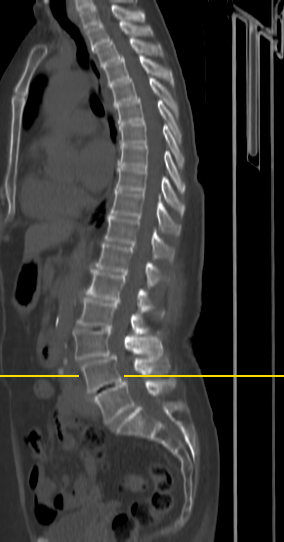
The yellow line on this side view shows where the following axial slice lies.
The line runs through the body of L4.
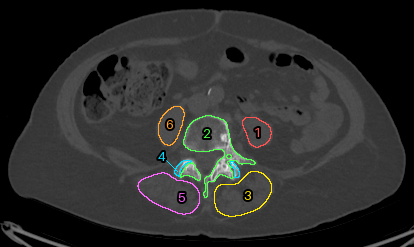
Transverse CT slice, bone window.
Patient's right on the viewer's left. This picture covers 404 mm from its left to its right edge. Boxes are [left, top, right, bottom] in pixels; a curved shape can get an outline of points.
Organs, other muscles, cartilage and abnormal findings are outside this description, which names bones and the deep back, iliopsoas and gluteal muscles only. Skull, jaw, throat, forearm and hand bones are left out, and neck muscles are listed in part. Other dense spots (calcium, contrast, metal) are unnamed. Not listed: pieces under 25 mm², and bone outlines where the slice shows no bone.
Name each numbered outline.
1: left psoas
2: L4 vertebra
3: left deep back muscles
4: L5 vertebra
5: right deep back muscles
6: right psoas